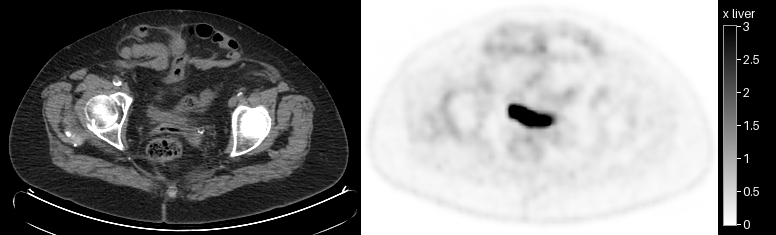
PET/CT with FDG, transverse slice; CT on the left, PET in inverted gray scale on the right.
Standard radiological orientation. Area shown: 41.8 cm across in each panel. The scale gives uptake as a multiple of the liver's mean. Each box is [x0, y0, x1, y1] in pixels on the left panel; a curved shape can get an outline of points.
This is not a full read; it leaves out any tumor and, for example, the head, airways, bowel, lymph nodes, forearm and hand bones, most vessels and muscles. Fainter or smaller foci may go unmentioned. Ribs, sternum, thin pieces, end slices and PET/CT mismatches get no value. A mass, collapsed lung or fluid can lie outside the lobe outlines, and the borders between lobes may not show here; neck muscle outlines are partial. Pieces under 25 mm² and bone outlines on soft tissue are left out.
The slice passes through the pelvis.
| Structure | Location | Uptake |
|---|---|---|
| urinary bladder | [148, 108, 165, 120] | - |
| left external iliac or femoral artery | [237, 92, 243, 98] | - |
| right external iliac or femoral artery | [113, 77, 120, 85] | - |
| left external iliac or femoral vein | [228, 96, 237, 107] | - |
| right external iliac or femoral vein | [121, 83, 129, 93] | - |
| left gluteus maximus | [192, 158, 299, 199] | mean uptake 0.2 times the liver's |
| right gluteus maximus | outline 56,144 77,155 127,168 147,179 151,189 141,190 68,171 60,167 52,157 52,149 | mean uptake 0.3 times the liver's |
| left gluteus medius | [270, 106, 310, 159] | mean uptake 0.3 times the liver's |
| right gluteus medius | [44, 101, 68, 141] | mean uptake 0.3 times the liver's |
| left gluteus minimus | outline 282,103 289,105 287,123 271,146 262,150 260,147 275,124 | mean uptake 0.2 times the liver's |
| right gluteus minimus | [65, 110, 81, 135] | - |
| left iliopsoas | [242, 87, 278, 106] | mean uptake 0.3 times the liver's |
| right iliopsoas | [83, 75, 113, 92] | mean uptake 0.4 times the liver's |
| left ilium and acetabulum | [231, 106, 270, 156] | mean uptake 0.3 times the liver's |
| right hip bone around the acetabulum | [92, 92, 131, 149] | mean uptake 0.5 times the liver's |
| right femur | [84, 95, 117, 128] | mean uptake 0.3 times the liver's |
On PET there is increased uptake at [147, 104, 192, 127], in or next to the urinary bladder (peak above 3 times the liver's mean, the top of the scale).